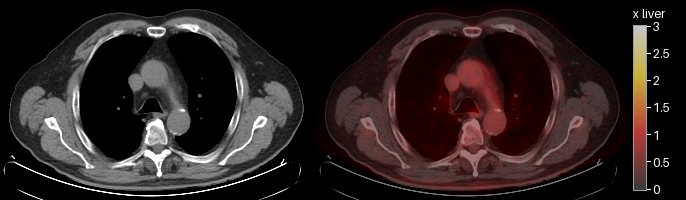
PET/CT with FDG, axial slice; CT on the left, PET fused with CT on the right.
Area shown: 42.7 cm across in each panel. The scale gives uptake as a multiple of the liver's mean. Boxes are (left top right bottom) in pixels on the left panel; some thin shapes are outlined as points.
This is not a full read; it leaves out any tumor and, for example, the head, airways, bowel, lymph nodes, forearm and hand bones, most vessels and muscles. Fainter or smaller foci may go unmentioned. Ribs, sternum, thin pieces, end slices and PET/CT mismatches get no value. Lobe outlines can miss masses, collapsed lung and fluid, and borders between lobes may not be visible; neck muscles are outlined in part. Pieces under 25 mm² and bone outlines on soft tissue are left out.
Chest.
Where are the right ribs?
At (88 36 111 61) and (73 90 78 117) and (77 130 92 151) and (120 159 131 165).
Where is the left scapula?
Outline 260,116 266,119 265,123 253,130 250,140 242,148 232,153 223,163 220,163 232,151 241,147 248,141 251,136 253,124.
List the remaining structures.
Left upper lobe: (169 33 236 148); mean uptake 0.2 times the liver's
Right upper lobe: (80 35 151 157); mean uptake 0.2 times the liver's
Sternum: (147 27 165 37)
Left ribs: (197 28 218 44) and (236 76 242 98) and (229 114 238 132) and (185 153 216 162)
Right lower lobe: (117 140 139 157)
Aorta: (141 60 167 87) and (167 108 190 134); mean uptake 0.7 times the liver's
Right deep back muscles: (133 159 155 174); mean uptake 0.3 times the liver's
Left lower lobe: (176 136 207 154)
Right scapula: outline 51,117 55,119 63,141 71,149 80,153 92,167 87,167 84,160 62,142 59,132 48,126 45,120
Vertebrae (parts of two levels): (146 121 167 145) and (146 150 152 153) and outline 167,151 170,152 161,161 159,168 160,175 158,175 158,169 155,162 150,157 146,156 145,153 160,155; mean uptake 0.6 times the liver's
Left deep back muscles: (163 157 184 172); mean uptake 0.3 times the liver's